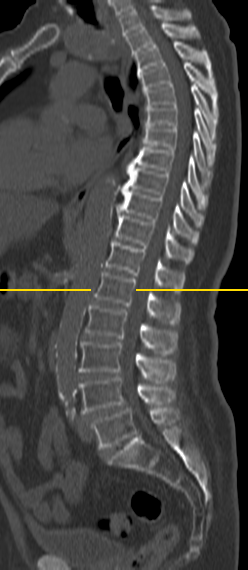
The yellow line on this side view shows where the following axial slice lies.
The line crosses the L1 vertebral body.
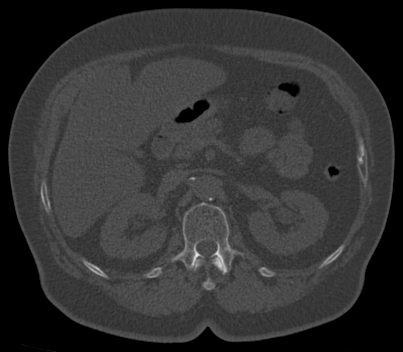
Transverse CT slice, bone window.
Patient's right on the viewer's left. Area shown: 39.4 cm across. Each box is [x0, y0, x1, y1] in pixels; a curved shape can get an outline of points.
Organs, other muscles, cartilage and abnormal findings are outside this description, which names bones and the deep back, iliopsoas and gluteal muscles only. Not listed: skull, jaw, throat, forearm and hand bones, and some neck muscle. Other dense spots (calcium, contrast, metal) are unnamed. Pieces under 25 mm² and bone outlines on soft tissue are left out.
Anatomy:
Part of T12: [204, 279, 214, 289] and [213, 257, 221, 269] and [196, 259, 201, 266]
L1 vertebra: [171, 202, 243, 272]
Left deep back muscles: [219, 263, 297, 310]
Right deep back muscles: [122, 270, 198, 312]
Right psoas: [171, 234, 177, 244]
Right ribs: [42, 179, 49, 211] and [83, 258, 104, 276] and [146, 269, 161, 276]
Left ribs: [357, 138, 365, 183] and [321, 242, 344, 266] and [260, 268, 275, 275]